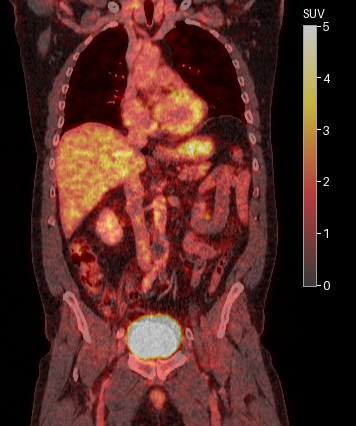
18F-FDG PET/CT, coronal view; fused image.
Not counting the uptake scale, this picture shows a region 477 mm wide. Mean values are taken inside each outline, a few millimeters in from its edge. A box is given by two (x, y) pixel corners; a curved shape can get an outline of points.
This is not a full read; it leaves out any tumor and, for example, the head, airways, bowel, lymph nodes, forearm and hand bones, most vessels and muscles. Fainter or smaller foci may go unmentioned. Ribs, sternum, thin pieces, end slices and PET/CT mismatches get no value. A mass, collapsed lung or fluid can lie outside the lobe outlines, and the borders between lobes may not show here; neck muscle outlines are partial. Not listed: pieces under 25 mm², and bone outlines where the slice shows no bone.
The plane lies in the middle of the trunk.
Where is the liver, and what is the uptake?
At (54, 122)-(127, 237) and (137, 156)-(144, 172); SUVmean 2.6.
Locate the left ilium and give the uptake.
Outline (236, 281) (242, 285) (242, 288) (238, 296) (230, 304) (228, 318) (224, 325) (224, 333) (221, 337) (218, 337) (220, 315) (227, 303) (227, 295); SUVmean 1.3.
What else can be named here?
Left iliopsoas: (194, 291)-(230, 382); SUVmean 1.0
Left external iliac artery: (185, 328)-(191, 339)
Left atrium: (155, 98)-(172, 119); SUVmean 2.4
Right atrium: (123, 94)-(151, 132); SUVmean 1.9
Right ribs: (103, 23)-(116, 29) and (84, 38)-(91, 44) and (73, 53)-(78, 59) and (67, 68)-(71, 76) and (62, 84)-(67, 93) and (59, 101)-(64, 110) and (58, 116)-(63, 127) and (53, 135)-(58, 145) and (49, 158)-(53, 168) and (49, 186)-(55, 196)
Pulmonary artery: (153, 66)-(172, 85); SUVmean 1.8
Urinary bladder: (130, 325)-(175, 357); peak above SUV 5, the top of the scale
Left pubic bone: (156, 351)-(185, 380); SUVmean 1.5
Pancreas: (181, 163)-(210, 179); SUVmean 1.9
Portal and splenic vein: (180, 175)-(186, 179)
Right kidney: (96, 208)-(122, 243); SUVmean 2.4
Left thyroid lobe: (153, 0)-(163, 22); SUVmean 1.7
Right external iliac or femoral vein: (117, 336)-(126, 356)
Stomach: (159, 137)-(214, 162); SUVmean 2.9; in or next to it: peak SUV 5.0 in this picture
Left clavicle: (181, 0)-(190, 8)
Left gluteus medius: (239, 302)-(248, 331)
Right pubic bone: (129, 353)-(154, 378); SUVmean 1.5
Right middle lobe: (65, 86)-(124, 123); SUVmean 0.5
Right iliopsoas: (80, 304)-(113, 384); SUVmean 0.9
Right gluteus minimus: (68, 310)-(77, 341); SUVmean 0.9
Inferior vena cava: (124, 128)-(150, 269); SUVmean 1.9
Myocardium: outline (180, 90) (187, 90) (198, 96) (204, 101) (207, 108) (201, 123) (191, 132) (169, 134) (161, 130) (161, 122) (168, 128) (183, 128) (191, 123) (197, 112) (197, 107) (193, 100) (175, 97); SUVmean 2.8
Left upper lobe: (165, 23)-(243, 119); SUVmean 0.5
Aorta: (151, 195)-(167, 265) and (135, 47)-(158, 89); SUVmean 1.7
Left lower lobe: (242, 118)-(245, 121)
Right common iliac artery: (142, 266)-(157, 290); SUVmean 2.1
Left ribs: (185, 19)-(199, 25) and (211, 30)-(217, 37) and (225, 45)-(231, 52) and (232, 60)-(238, 68) and (238, 77)-(243, 85) and (241, 94)-(247, 102) and (244, 111)-(252, 123) and (249, 133)-(254, 144) and (253, 160)-(257, 170) and (253, 188)-(257, 194)
Right ilium: outline (67, 291) (72, 293) (83, 315) (89, 341) (85, 341) (78, 327) (75, 313) (68, 305) (68, 302) (63, 299) (63, 295); SUVmean 1.1
Right thyroid lobe: (133, 0)-(144, 22); SUVmean 1.6
Left external iliac or femoral vein: (182, 336)-(191, 350)
Right gluteus medius: (61, 317)-(66, 331)
Right lower lobe: outline (80, 118) (99, 118) (118, 125) (111, 127) (99, 121) (84, 121) (62, 132) (65, 122) (79, 120) and (143, 148)-(146, 153)
Left common iliac artery: (158, 266)-(165, 282); SUVmean 1.0
Right upper lobe: (68, 26)-(127, 89); SUVmean 0.5
Right clavicle: (108, 2)-(117, 12)
Left ventricle: (161, 98)-(196, 127); SUVmean 2.0
Right external iliac artery: (117, 328)-(123, 337)
Left gluteus minimus: (229, 304)-(240, 337); SUVmean 0.9
On PET there is increased uptake at (127, 315)-(179, 357), in or next to the urinary bladder (peak above SUV 5, the top of the scale).